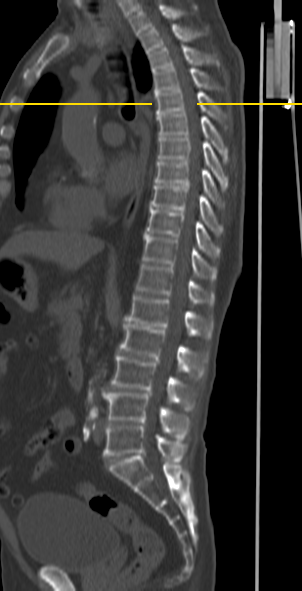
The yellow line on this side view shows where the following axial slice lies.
Level: T5.
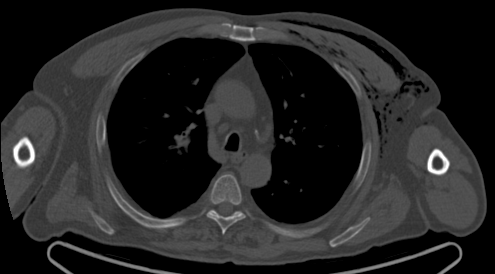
Transverse CT slice, bone window.
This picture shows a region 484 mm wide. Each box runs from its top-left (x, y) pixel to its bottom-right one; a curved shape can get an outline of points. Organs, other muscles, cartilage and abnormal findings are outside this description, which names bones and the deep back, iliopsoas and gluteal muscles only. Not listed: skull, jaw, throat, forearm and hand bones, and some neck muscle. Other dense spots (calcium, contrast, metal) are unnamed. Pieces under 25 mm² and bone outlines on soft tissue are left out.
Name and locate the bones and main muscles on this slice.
T5 vertebra at (211, 175) to (240, 204) and outline (211, 210) (224, 218) (235, 212) (243, 213) (245, 217) (234, 221) (223, 232) (217, 221) (206, 215). Left 4th rib: (335, 64) to (360, 97). The left 5th rib is at (354, 142) to (370, 192). Left 6th rib at (264, 222) to (319, 235) and (244, 207) to (250, 215). Right 4th rib at (112, 53) to (143, 84). Right 5th rib at (97, 116) to (105, 152). The right 6th rib is at outline (107, 182) (111, 182) (120, 197) (141, 215) (154, 219) (194, 216) (175, 226) (146, 226) (124, 211). Sternum at (227, 24) to (258, 40). Left humerus at (427, 149) to (449, 175). The right humerus is at (12, 137) to (34, 168). The left scapula is at outline (366, 218) (368, 218) (368, 221) (352, 237) (335, 246) (330, 244) (332, 239). Right scapula at (95, 216) to (112, 233). The left deep back muscles are at (229, 222) to (268, 244). Right deep back muscles: (180, 219) to (217, 241).